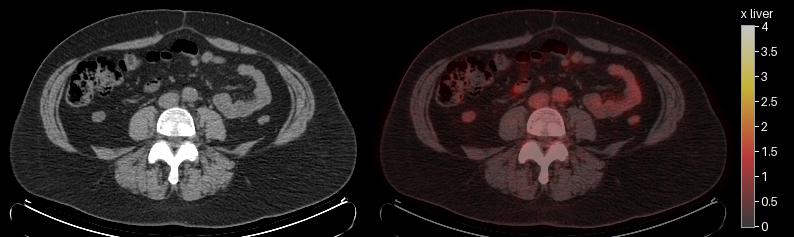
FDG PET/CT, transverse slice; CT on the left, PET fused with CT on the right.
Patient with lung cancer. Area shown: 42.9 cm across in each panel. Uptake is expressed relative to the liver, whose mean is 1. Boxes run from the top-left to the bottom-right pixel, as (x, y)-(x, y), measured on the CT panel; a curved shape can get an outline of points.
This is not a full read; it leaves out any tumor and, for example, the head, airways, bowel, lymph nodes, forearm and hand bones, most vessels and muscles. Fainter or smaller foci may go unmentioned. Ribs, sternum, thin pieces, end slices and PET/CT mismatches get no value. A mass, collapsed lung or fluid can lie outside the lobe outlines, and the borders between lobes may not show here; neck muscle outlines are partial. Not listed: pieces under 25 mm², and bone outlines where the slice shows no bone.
The slice passes through the abdomen.
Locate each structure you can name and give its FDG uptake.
The aorta is at (182, 87)-(197, 100). The IVC is at (159, 92)-(179, 107), about 0.8 x liver. The left paraspinal muscles are at (181, 152)-(230, 198), about 0.2 x liver. The right paraspinal muscles are at (116, 153)-(166, 197), about 0.3 x liver. Left psoas muscle (199, 108)-(223, 139): about 0.2 x liver. The right psoas muscle is at (130, 107)-(155, 139), about 0.3 x liver. The vertebrae (parts of two levels) are at (157, 108)-(194, 135) and (149, 144)-(160, 160) and outline (162, 145) (167, 147) (173, 158) (182, 147) (188, 147) (194, 156) (192, 160) (185, 158) (178, 164) (177, 180) (174, 183) (168, 179) (171, 166) (163, 158) (153, 161) (154, 154) and (190, 145)-(197, 155), about 0.5 x liver.